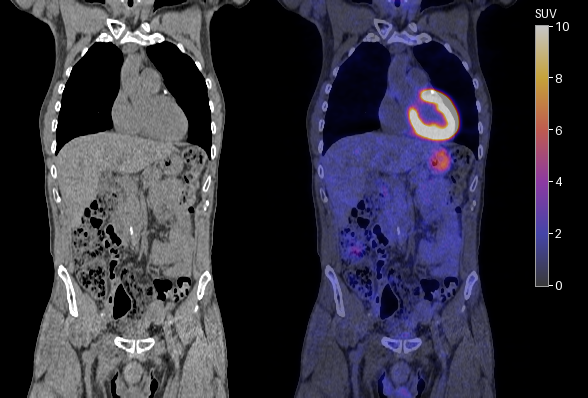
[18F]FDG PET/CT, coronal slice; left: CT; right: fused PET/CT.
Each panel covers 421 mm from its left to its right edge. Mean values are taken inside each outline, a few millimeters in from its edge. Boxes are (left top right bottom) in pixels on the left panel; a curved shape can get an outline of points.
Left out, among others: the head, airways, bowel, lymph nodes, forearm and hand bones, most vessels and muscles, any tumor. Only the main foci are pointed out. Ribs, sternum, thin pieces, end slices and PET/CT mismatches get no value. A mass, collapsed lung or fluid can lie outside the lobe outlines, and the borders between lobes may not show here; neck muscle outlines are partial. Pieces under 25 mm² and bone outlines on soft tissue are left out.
The plane lies in the middle of the trunk.
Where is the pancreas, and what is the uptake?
At (118 188 138 213) and (142 167 161 187); SUVmean about 1.7, similar to the liver.
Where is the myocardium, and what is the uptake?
Outline 158,94 175,99 185,113 188,120 188,130 181,140 176,140 175,142 162,140 152,136 145,129 141,113 147,115 152,127 162,135 178,137 183,130 184,122 181,113 170,102 156,102 152,98; over SUV 10, where the scale ends.
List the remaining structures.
Right gluteus minimus: (59 282 65 311)
Right iliopsoas: (71 285 98 346); SUVmean about 0.7
Right external iliac or femoral artery: (99 310 105 316)
Left ilium: (197 270 210 299); SUVmean about 1.6
Left external iliac or femoral vein: (162 321 173 348); SUVmean about 0.8, below the liver
Stomach: (159 150 182 175); SUVmean about 4.8, well above the liver
Right pubic bone: (115 336 133 352); SUVmean about 1.7
Right ventricle: (132 111 149 134); SUVmean about 1.4, similar to the liver
Left gluteus minimus: (205 287 208 292)
Sternum: (121 30 147 44)
Right external iliac or femoral vein: (99 315 106 329)
Left ventricle: (142 99 183 136); SUVmean about 5.8, well above the liver
Liver: (56 133 175 228); SUVmean about 1.5
Right lower lobe: outline 66,128 102,128 105,130 74,136 56,151 56,131 65,130; SUVmean about 0.4, well below the liver
Left femoral artery: (176 342 178 346)
Right middle lobe: (56 94 116 130); SUVmean about 0.4, well below the liver
Left ribs: (156 34 163 42) and (178 45 183 52) and (195 62 200 70) and (206 79 210 87) and (209 101 213 112) and (211 122 214 132) and (211 146 214 159) and (203 176 210 190)
Right upper lobe: (61 43 121 102); SUVmean about 0.4, well below the liver
Left pubic bone: (136 338 153 354); SUVmean about 1.7
Right ilium: outline 59,265 65,268 69,276 76,316 70,313 67,289 59,275; SUVmean about 1.2
Left clavicle: (142 24 149 33)
Left external iliac or femoral artery: (167 314 173 324)
Right atrium: (110 90 136 132); SUVmean about 1.0, below the liver
Pulmonary artery: (140 69 159 91); SUVmean about 1.1, below the liver
Right ribs: (97 34 105 40) and (82 49 86 55) and (66 68 70 76) and (59 84 63 93) and (56 101 59 112) and (52 120 56 130) and (52 141 55 151) and (51 165 55 177) and (52 190 59 200)
Portal and splenic vein: (118 176 134 187) and (143 184 145 187)
Left iliopsoas: (174 283 196 343); SUVmean about 0.7
Left upper lobe: (146 43 210 136); SUVmean about 0.4, well below the liver
Left lower lobe: (188 135 210 157)
Right clavicle: (107 19 123 38); SUVmean about 1.1
Urinary bladder: (123 330 147 339); peak SUV 2.5 in this picture
Aorta: (120 54 145 104) and (131 229 134 239); SUVmean about 1.0, below the liver
Gallbladder: (98 182 103 192)